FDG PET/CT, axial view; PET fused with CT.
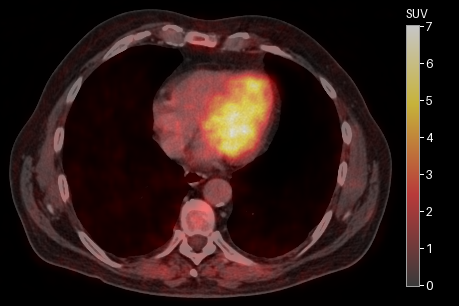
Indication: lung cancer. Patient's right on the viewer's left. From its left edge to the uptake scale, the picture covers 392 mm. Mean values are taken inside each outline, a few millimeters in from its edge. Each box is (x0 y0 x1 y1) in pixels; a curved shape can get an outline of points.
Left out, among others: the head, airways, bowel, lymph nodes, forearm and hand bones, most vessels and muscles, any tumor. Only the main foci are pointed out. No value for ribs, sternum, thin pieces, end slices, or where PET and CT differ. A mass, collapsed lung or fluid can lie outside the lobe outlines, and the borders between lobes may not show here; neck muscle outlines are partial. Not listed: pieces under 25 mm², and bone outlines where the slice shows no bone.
Thoracic level.
Left lower lobe, (228 139 341 257), SUVmean about 0.3. The right lower lobe is at (63 130 188 255), SUVmean about 0.5. Right middle lobe, (65 45 181 160), SUVmean about 0.3. The left upper lobe is at (263 55 341 155), SUVmean about 0.1. Myocardium, outline 246,70 259,70 270,76 276,88 276,106 267,135 258,149 241,160 231,160 226,153 250,141 262,124 269,100 265,82 258,77 240,81 218,117 206,124 201,134 197,122 223,85, SUVmean about 3.0. The left atrium is at (191 135 224 164), SUVmean about 2.0. The right atrium is at (148 99 194 158), SUVmean about 1.4. Left ventricle, (202 78 268 152), SUVmean about 5.0. The right ventricle is at (168 68 242 124), SUVmean about 1.4. Aorta (203 179 231 206): SUVmean about 1.2. The left deep back muscles are at (202 258 253 281), SUVmean about 1.3. Right deep back muscles (143 258 188 280): SUVmean about 1.4. Sternum: (184 32 218 46). Vertebrae (parts of three levels): (187 200 212 220) and (203 238 214 249) and (180 240 189 249) and (180 249 214 263) and (190 270 195 275). Right ribs: (103 36 131 60) and (66 79 81 101) and (54 128 62 151) and (58 176 68 201) and (160 231 180 256) and outline 80,233 84,233 111,261 121,266 112,266 89,251 80,238. Left ribs at (266 45 290 57) and (322 79 336 98) and (342 122 350 143) and (337 162 345 184) and (297 212 330 255) and outline 217,232 231,249 250,261 244,263 228,258 214,241.